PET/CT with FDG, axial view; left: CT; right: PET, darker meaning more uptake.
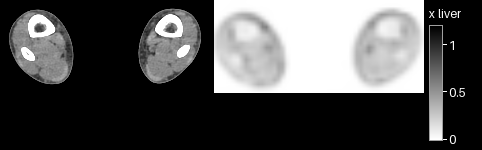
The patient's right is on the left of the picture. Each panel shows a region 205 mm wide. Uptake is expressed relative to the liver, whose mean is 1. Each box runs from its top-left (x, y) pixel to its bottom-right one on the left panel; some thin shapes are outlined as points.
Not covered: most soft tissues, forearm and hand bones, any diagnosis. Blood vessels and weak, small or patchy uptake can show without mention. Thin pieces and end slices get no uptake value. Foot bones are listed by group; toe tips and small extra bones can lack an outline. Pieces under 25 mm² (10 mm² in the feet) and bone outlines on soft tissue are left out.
The slice passes through the lower legs.
On this slice:
Left fibula: (177, 44) to (189, 57)
Right fibula: (21, 47) to (34, 60)
Left tibia: (155, 14) to (182, 37); about 0.1 x liver
Right tibia: (28, 14) to (54, 37); about 0.2 x liver